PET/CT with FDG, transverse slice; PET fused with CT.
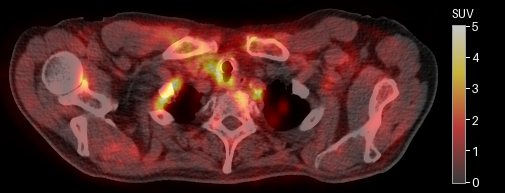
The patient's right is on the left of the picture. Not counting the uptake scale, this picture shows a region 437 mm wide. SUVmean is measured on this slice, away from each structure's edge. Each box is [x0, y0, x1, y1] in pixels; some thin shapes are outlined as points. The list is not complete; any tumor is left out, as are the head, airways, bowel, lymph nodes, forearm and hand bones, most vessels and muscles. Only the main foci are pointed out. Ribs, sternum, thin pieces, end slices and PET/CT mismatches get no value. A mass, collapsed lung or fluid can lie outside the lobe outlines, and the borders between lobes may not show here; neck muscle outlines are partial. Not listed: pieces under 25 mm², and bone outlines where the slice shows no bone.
Lower neck and top of the chest.
| Structure | Location | Uptake |
|---|---|---|
| upper lobe of the left lung | [263, 81, 307, 128] | mean SUV 0.7 |
| upper lobe of the right lung | [166, 86, 198, 120] | - |
| left paraspinal muscles | [237, 137, 267, 164] | mean SUV 0.7 |
| right paraspinal muscles | [189, 134, 224, 160] | mean SUV 0.8 |
| left clavicle | [247, 38, 290, 60] | mean SUV 1.8 |
| right clavicle | [161, 37, 216, 59] | mean SUV 2.3 |
| right humerus | [42, 51, 84, 97] | mean SUV 0.5 |
| left scapula | outline 382,78 393,80 398,94 382,108 380,126 373,141 379,156 368,162 364,159 362,137 357,146 351,146 344,137 347,131 356,130 367,119 367,106 374,85 | mean SUV 1.2 |
| right scapula | [57, 80, 115, 155] | mean SUV 0.9 |
| vertebra | outline 222,98 226,103 247,100 248,116 258,126 234,145 227,173 223,171 225,143 218,134 202,127 | mean SUV 1.4 |
| right ribs | [160, 84, 173, 97] and [151, 111, 173, 123] | - |
| left ribs | [292, 83, 308, 97] and [250, 103, 257, 114] and [300, 109, 322, 130] | - |
Focal uptake in the lower neck or upper chest, right of the midline, next to a right rib and the upper lobe of the right lung, at [168, 79, 180, 93]: SUV up to 4.9 here. There is a focus of increased uptake in the lower neck or upper chest, near the midline (SUV up to 4.7 here), at [204, 59, 232, 85]. There is a focus of increased uptake in the lower neck or upper chest, right of the midline, next to a right rib and the upper lobe of the right lung (SUV up to 4.5 here), at [156, 95, 170, 109]. A focus of increased uptake lies in the lower neck or upper chest, left of the midline, next to the upper lobe of the left lung, at [254, 89, 262, 98]; SUV up to 4.2 here.